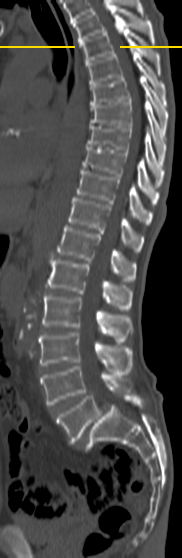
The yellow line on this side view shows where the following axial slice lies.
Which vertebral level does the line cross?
Level: T4.
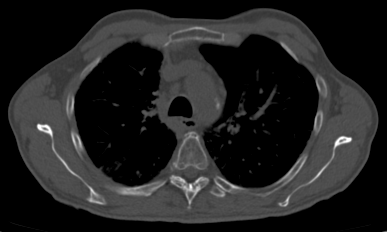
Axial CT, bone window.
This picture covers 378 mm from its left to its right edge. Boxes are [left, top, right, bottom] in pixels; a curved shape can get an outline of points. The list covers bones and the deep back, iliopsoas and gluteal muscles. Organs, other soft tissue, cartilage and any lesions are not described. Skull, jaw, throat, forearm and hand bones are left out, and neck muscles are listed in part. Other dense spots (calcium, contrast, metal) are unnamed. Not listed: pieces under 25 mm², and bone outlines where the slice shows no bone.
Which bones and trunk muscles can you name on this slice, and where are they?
[{"structure": "T4 vertebra", "location": "[174, 133, 207, 169] and outline 171,178 178,178 193,187 199,182 207,181 207,183 188,203 184,190 171,183"}, {"structure": "part of T5", "location": "[211, 187, 224, 197] and [193, 176, 207, 184] and [171, 176, 186, 183]"}, {"structure": "sternum", "location": "[168, 27, 225, 44]"}, {"structure": "left scapula", "location": "outline 342,135 350,137 351,140 335,149 331,161 313,181 298,188 285,206 279,205 279,202 297,187 309,181 320,170 331,157 335,140"}, {"structure": "right scapula", "location": "outline 39,123 51,127 55,150 76,174 95,191 104,195 105,203 86,199 88,188 58,158 52,149 50,136 37,128"}, {"structure": "left deep back muscles", "location": "[196, 191, 226, 210]"}, {"structure": "right deep back muscles", "location": "[154, 190, 184, 209]"}, {"structure": "right ribs", "location": "[80, 57, 99, 76] and [67, 96, 73, 118] and [71, 131, 82, 156] and [113, 182, 161, 195]"}, {"structure": "left ribs", "location": "[281, 42, 298, 61] and [316, 76, 326, 96] and [314, 111, 321, 134] and outline 302,156 306,158 295,175 267,196 229,193 214,181 218,176 231,185 260,189 280,181"}]